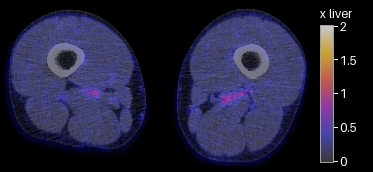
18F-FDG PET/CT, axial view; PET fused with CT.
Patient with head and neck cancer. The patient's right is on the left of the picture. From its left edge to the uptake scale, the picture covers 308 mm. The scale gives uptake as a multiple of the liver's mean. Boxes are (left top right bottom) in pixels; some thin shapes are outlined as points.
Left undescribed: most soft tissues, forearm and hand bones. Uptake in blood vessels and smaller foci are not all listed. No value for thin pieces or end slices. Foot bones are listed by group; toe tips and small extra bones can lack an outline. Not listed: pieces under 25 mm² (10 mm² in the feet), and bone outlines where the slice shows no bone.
Thigh level.
The left femur is at (233 44 268 79), about 0.1 x liver. Right femur, (47 42 84 77), about 0.1 x liver.